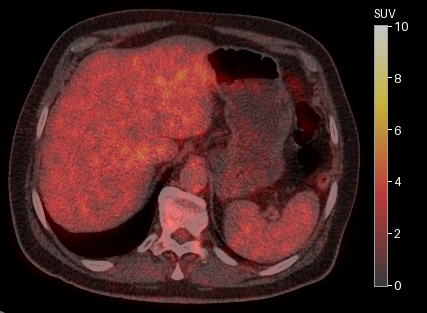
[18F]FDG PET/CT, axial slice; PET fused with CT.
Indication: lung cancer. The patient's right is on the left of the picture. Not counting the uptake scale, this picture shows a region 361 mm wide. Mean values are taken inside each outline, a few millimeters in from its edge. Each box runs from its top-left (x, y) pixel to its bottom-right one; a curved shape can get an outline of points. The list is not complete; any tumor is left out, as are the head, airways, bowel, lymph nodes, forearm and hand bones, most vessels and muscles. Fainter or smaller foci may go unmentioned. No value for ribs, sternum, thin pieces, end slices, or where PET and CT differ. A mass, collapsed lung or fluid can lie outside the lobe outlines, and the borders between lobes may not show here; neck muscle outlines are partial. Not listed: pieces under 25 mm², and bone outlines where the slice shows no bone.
Level of the lung bases and upper abdomen.
Liver, (39, 35) to (215, 231), SUVmean about 3.0. Right lower lobe, outline (164, 175) (166, 179) (158, 191) (148, 230) (137, 245) (124, 253) (79, 255) (58, 238) (50, 224) (60, 226) (68, 234) (117, 228) (145, 207), SUVmean about 0.4, well below the liver. The spleen is at (224, 191) to (318, 261), SUVmean about 2.5, below the liver. Stomach (207, 46) to (292, 198): SUVmean about 1.1; in or next to it: peak SUV 4.5 in this picture. Aorta (179, 163) to (206, 191): SUVmean about 2.3, below the liver. The inferior vena cava is at (150, 151) to (166, 164). Portal and splenic vein: (265, 208) to (277, 219). The left deep back muscles are at (184, 257) to (240, 285), SUVmean about 1.0. Right deep back muscles (116, 254) to (171, 281): SUVmean about 1.1. Vertebrae (parts of three levels), (176, 191) to (203, 204) and (152, 198) to (208, 262) and (172, 265) to (181, 279), SUVmean about 2.5. The right ribs are at (36, 108) to (46, 138) and (33, 192) to (47, 228) and (138, 235) to (155, 250) and (82, 260) to (112, 270). Left ribs at (330, 119) to (337, 144) and (326, 183) to (335, 218) and (215, 248) to (234, 264) and (259, 257) to (295, 275).